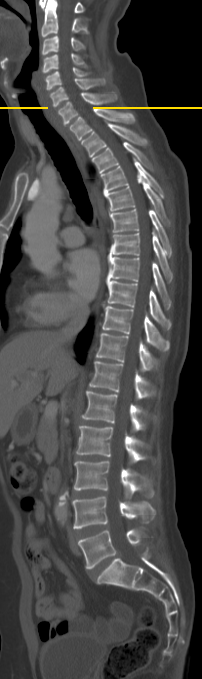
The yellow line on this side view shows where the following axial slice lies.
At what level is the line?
Level: C7.
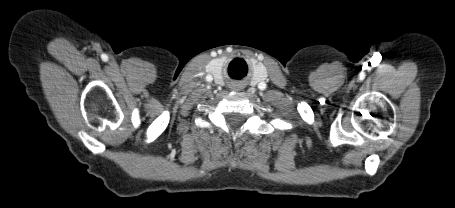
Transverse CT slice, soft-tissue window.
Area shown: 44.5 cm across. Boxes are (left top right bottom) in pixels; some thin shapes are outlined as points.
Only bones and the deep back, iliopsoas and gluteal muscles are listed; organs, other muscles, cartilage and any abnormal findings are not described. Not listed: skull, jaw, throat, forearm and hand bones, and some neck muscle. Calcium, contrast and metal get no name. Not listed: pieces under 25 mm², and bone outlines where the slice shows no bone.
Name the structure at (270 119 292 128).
Left 1st rib.
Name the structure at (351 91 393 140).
Left humerus.
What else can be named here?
Right deep back muscles: (201 131 227 162)
C7 vertebra: outline 222,100 247,100 252,104 252,110 242,113 222,111 220,114 226,131 215,124 206,111 197,108 198,105 215,108 and (245 123 250 128) and (262 108 270 111)
Left scapula: (330 117 368 145) and (365 154 378 174)
Right humerus: (80 81 123 134)
Left clavicle: (299 103 313 123)
Left deep back muscles: (239 137 267 167)
Right scapula: (80 130 104 154) and (132 109 141 137)
Part of T1: (247 117 273 133) and (196 118 206 127)
Right clavicle: (145 110 169 140)